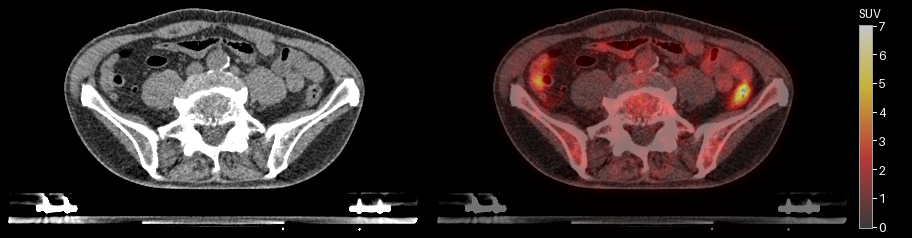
FDG PET/CT, axial view; CT on the left, PET fused with CT on the right.
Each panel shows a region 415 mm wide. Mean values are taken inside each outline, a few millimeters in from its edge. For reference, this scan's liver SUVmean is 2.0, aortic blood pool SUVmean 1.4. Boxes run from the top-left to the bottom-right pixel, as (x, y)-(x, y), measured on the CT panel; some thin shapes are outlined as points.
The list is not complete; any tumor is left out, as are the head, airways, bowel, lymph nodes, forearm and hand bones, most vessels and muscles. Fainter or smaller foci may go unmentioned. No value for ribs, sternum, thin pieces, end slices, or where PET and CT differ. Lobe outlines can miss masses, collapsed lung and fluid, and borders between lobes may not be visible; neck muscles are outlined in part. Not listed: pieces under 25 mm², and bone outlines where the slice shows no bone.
Pelvic level.
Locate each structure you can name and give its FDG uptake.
[{"structure": "aorta", "location": "(209, 50)-(226, 66)"}, {"structure": "left deep back muscles", "location": "(224, 153)-(263, 180)", "uptake": "SUVmean about 0.8"}, {"structure": "right deep back muscles", "location": "(163, 146)-(209, 180)", "uptake": "SUVmean about 0.9"}, {"structure": "left gluteus medius", "location": "outline (344, 106) (345, 114) (339, 120) (321, 132) (302, 154) (292, 157) (297, 142) (310, 127)", "uptake": "SUVmean about 0.6"}, {"structure": "right gluteus medius", "location": "outline (99, 115) (111, 121) (125, 133) (131, 141) (134, 154) (126, 151) (116, 136) (99, 120)"}, {"structure": "left psoas", "location": "(247, 69)-(283, 105)", "uptake": "SUVmean about 0.8"}, {"structure": "left iliacus", "location": "(284, 110)-(312, 120)"}, {"structure": "right psoas", "location": "(143, 72)-(180, 108)", "uptake": "SUVmean about 0.7"}, {"structure": "right iliacus", "location": "(118, 112)-(139, 118)"}, {"structure": "left ilium", "location": "outline (346, 78) (352, 78) (359, 92) (356, 105) (347, 101) (309, 126) (289, 150) (285, 168) (274, 177) (267, 177) (270, 171) (267, 161) (278, 124) (319, 112)", "uptake": "SUVmean about 1.4"}, {"structure": "right ilium", "location": "outline (83, 84) (89, 84) (115, 115) (154, 132) (157, 138) (155, 172) (160, 177) (153, 177) (144, 168) (135, 144) (122, 129) (97, 109) (83, 105)", "uptake": "SUVmean about 1.6"}, {"structure": "sacrum", "location": "(266, 126)-(277, 140)"}, {"structure": "vertebra", "location": "(160, 87)-(263, 169)", "uptake": "SUVmean about 1.7"}]
There is also increased uptake at (305, 83)-(319, 101) (peak SUV 6.5 in this picture), outside the named organs.